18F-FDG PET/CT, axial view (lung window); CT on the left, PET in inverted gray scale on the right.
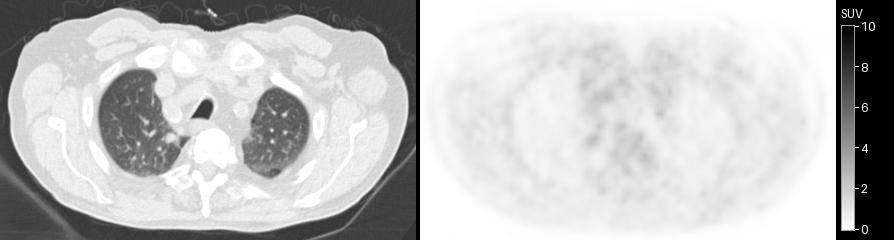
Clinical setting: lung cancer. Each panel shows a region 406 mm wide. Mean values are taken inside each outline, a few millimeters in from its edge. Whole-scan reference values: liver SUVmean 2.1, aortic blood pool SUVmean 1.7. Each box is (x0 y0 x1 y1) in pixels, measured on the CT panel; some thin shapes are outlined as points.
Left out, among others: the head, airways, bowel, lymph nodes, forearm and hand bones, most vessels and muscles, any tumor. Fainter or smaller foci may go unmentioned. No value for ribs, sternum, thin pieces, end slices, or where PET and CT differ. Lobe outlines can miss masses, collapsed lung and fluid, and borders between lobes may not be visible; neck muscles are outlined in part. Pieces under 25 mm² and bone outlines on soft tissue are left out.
Thoracic level.
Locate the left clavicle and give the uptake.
At (227 44 263 69); SUVmean about 1.5.
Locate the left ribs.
At (272 74 301 96) and (313 112 323 137) and (230 149 235 162) and (293 161 312 183) and (245 187 264 196).
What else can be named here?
Right upper lobe: (98 69 187 177); SUVmean about 0.6, well below the liver
Right deep back muscles: (164 187 198 211); SUVmean about 0.8
Right scapula: outline 50,118 58,118 65,122 64,147 69,161 80,174 97,187 108,199 107,201 100,202 92,184 76,174 69,166 62,150 62,135 49,124
Left thyroid lobe: (222 75 236 88)
Right ribs: (136 52 161 68) and (99 63 118 82) and (84 98 92 125) and (91 143 109 174) and (162 164 189 182)
Vertebrae (parts of three levels): (198 129 229 142) and (195 140 226 168) and (193 171 200 177) and outline 219,174 226,175 226,179 209,195 209,214 205,217 202,212 201,189 195,177 201,177 201,180 207,183 and (172 177 192 188); SUVmean about 1.7
Left lower lobe: (265 172 280 177)
Left upper lobe: (242 86 309 176); SUVmean about 0.6, well below the liver
Sternum: (182 40 204 61)
Left deep back muscles: (212 189 241 211); SUVmean about 1.0
Left scapula: outline 361,121 366,123 354,138 349,159 319,200 308,206 298,204 298,200 318,191 332,178 350,150 350,126; SUVmean about 1.1
Right clavicle: (172 50 199 73); SUVmean about 1.6